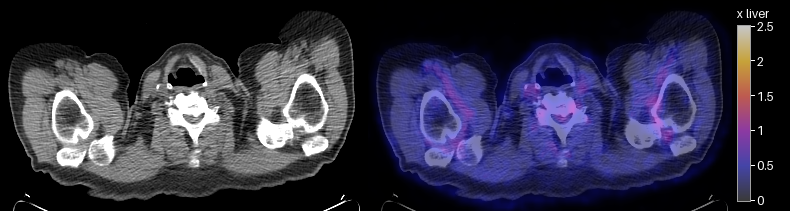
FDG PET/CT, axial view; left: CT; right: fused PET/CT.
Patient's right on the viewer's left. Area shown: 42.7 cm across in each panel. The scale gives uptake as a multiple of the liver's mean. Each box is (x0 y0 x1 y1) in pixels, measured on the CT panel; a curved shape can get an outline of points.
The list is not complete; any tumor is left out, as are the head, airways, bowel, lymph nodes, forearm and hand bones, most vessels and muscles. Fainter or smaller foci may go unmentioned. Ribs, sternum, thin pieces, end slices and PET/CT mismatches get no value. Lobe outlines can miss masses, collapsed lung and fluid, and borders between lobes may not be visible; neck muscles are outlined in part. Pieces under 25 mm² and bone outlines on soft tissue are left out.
The slice passes through the middle of the neck.
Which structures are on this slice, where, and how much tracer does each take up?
The left deep back muscles (part) are at (201 129 220 158), mean uptake 0.4 times the liver's. Right deep back muscles (part), (162 131 185 158), mean uptake 0.5 times the liver's. Left clavicle (258 119 293 148): mean uptake 0.3 times the liver's. Right clavicle (88 136 114 162): mean uptake 0.5 times the liver's. The left humerus is at (283 74 327 132), mean uptake 0.3 times the liver's. The right humerus is at (52 90 92 144), mean uptake 0.4 times the liver's. The left scapula is at (303 133 327 155) and (285 123 306 136), mean uptake 0.3 times the liver's. Right scapula (57 140 88 166): mean uptake 0.4 times the liver's. The cervical vertebrae (parts of two levels) are at (178 94 203 105) and outline 177,96 189,108 195,108 203,100 211,110 218,107 217,122 206,123 199,132 196,143 183,125 173,124 170,120 168,110 179,110 175,103, mean uptake 0.6 times the liver's.